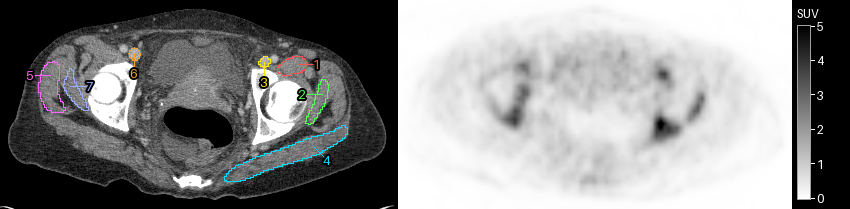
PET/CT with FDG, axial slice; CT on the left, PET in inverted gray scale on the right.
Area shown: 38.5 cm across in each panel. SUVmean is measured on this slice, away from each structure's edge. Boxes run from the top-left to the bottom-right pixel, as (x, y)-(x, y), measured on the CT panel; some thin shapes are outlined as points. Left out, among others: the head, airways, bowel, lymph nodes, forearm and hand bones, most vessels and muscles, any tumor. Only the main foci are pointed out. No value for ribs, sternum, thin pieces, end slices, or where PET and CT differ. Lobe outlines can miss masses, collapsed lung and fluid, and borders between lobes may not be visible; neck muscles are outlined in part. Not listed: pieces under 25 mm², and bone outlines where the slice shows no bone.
Pelvis.
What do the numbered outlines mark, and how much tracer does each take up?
1: left iliopsoas, SUVmean about 0.8
2: left gluteus minimus, SUVmean about 0.5
3: left external iliac or femoral vein
4: left gluteus maximus, SUVmean about 0.5
5: right gluteus medius, SUVmean about 0.6
6: right external iliac or femoral vein
7: right gluteus minimus, SUVmean about 0.5
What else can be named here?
Urinary bladder: (151, 40)-(236, 84); peak SUV 2.0 in this picture
Left external iliac or femoral artery: (271, 54)-(277, 61)
Right external iliac or femoral artery: (120, 44)-(127, 52)
Right gluteus maximus: outline (52, 114) (93, 128) (134, 148) (167, 173) (167, 183) (154, 183) (125, 164) (75, 146) (54, 129) (49, 121); SUVmean about 0.6
Left gluteus medius: (317, 82)-(344, 132); SUVmean about 0.6
Right iliopsoas: (86, 39)-(122, 61); SUVmean about 0.8
Left hip bone around the acetabulum: (252, 69)-(292, 145); SUVmean about 2.7
Right ilium and acetabulum: (89, 63)-(137, 131); SUVmean about 2.1
Coccyx or lowest sacrum: (176, 176)-(211, 186)
Left femur: (266, 80)-(306, 122); SUVmean about 1.1
Right femur: (88, 74)-(120, 102)